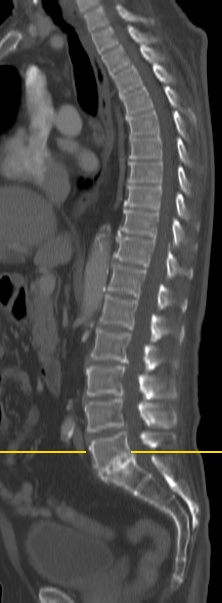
Sagittal CT along the spine; the yellow line, broken over the vertebra, marks the level of the next picture.
The slice is at L5.
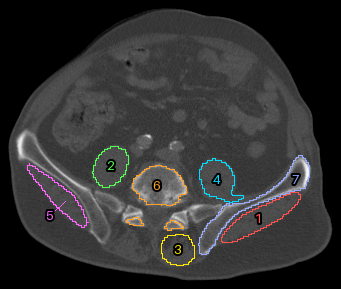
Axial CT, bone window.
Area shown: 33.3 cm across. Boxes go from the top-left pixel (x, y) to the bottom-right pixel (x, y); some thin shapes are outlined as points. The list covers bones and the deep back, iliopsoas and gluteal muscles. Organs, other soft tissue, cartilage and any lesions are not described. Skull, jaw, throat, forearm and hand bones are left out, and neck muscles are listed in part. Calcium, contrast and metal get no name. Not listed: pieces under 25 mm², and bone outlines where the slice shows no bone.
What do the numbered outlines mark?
1: left gluteus medius
2: right psoas
3: left deep back muscles
4: left iliopsoas
5: right gluteus medius
6: L5 vertebra
7: left ilium
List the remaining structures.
Right ilium: outline (25, 128) (34, 132) (43, 153) (64, 174) (91, 189) (111, 231) (104, 244) (90, 233) (87, 212) (68, 187) (28, 159) (19, 159) (16, 137)
Sacrum: (173, 203) to (221, 224) and (95, 191) to (137, 216)
Right deep back muscles: (112, 226) to (149, 259)